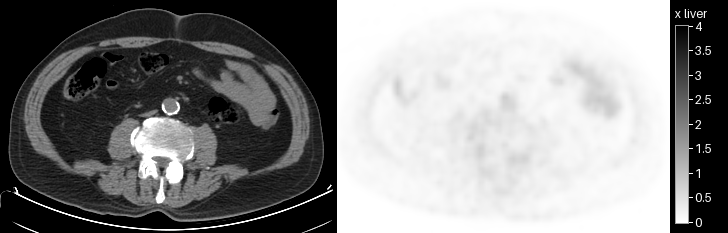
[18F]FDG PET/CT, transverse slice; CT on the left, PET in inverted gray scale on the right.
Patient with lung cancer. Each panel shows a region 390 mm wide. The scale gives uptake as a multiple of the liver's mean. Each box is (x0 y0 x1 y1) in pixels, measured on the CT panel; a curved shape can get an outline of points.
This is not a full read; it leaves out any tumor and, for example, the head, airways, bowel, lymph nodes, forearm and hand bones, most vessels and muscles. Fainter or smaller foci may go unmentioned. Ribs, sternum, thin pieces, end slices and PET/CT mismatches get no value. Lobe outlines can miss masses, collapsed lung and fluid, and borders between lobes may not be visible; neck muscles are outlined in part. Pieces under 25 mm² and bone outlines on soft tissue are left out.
Abdomen.
[{"structure": "aorta", "location": "(162 98 179 114)", "uptake": "about 0.6 x liver"}, {"structure": "IVC", "location": "(144 110 156 115)"}, {"structure": "left paraspinal muscles", "location": "(168 172 217 206)", "uptake": "about 0.2 x liver"}, {"structure": "right paraspinal muscles", "location": "(100 171 153 203)", "uptake": "about 0.2 x liver"}, {"structure": "left psoas muscle", "location": "(194 126 214 163)", "uptake": "about 0.3 x liver"}, {"structure": "right psoas muscle", "location": "(110 120 134 158)", "uptake": "about 0.3 x liver"}, {"structure": "vertebrae (parts of two levels)", "location": "(135 118 182 181) and (146 165 157 177) and (166 167 174 182) and (156 180 164 202)"}]